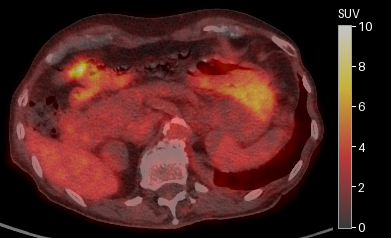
PET/CT with FDG, transverse slice; fused image.
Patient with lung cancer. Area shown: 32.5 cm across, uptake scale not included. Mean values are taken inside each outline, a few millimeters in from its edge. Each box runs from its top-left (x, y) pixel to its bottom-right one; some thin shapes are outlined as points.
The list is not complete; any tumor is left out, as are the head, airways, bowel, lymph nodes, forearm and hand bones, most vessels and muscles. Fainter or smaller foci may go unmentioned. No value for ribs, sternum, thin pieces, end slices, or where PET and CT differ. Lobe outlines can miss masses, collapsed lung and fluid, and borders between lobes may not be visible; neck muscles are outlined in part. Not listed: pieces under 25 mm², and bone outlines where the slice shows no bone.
Lower chest and upper abdomen.
| Structure | Location | Uptake |
|---|---|---|
| right kidney | (104, 141) to (127, 169) | - |
| liver | (28, 130) to (119, 197) | SUVmean 3.6 |
| left lower lobe | outline (302, 87) (306, 90) (304, 105) (310, 128) (295, 165) (283, 176) (256, 188) (237, 190) (217, 185) (213, 180) (216, 170) (238, 174) (260, 169) (290, 148) | SUVmean 1.6, below the liver |
| pancreas | (91, 81) to (192, 123) | SUVmean 2.6, below the liver |
| spleen | (205, 127) to (284, 169) | SUVmean 2.9, below the liver |
| stomach | (194, 60) to (273, 142) | SUVmean 3.9; within 1 cm of its outline or inside it: peak SUV 6.3 in this picture |
| aorta | (164, 118) to (192, 139) | SUVmean 3.1, similar to the liver |
| inferior vena cava | (125, 117) to (152, 140) | SUVmean 3.1, similar to the liver |
| left deep back muscles | (179, 195) to (238, 217) | SUVmean 1.2 |
| right deep back muscles | (110, 206) to (166, 220) | SUVmean 1.3 |
| vertebra | (141, 147) to (186, 189) and (158, 192) to (185, 214) | SUVmean 1.9 |
| right ribs | (18, 90) to (26, 105) and (17, 124) to (23, 138) and (32, 156) to (41, 176) and (67, 190) to (85, 206) and (125, 197) to (141, 205) | - |
| left ribs | (278, 40) to (295, 55) and (303, 77) to (310, 91) and (311, 121) to (317, 138) and (289, 161) to (301, 179) and (195, 184) to (207, 191) and (245, 190) to (261, 200) | - |
A focus of increased uptake lies in the lower chest or upper abdomen, right of the midline, at (69, 61) to (89, 77); peak SUV 9.0 in this picture. A focus of increased uptake lies in the lower chest or upper abdomen, right of the midline, at (91, 69) to (99, 78); peak SUV 6.1 in this picture.